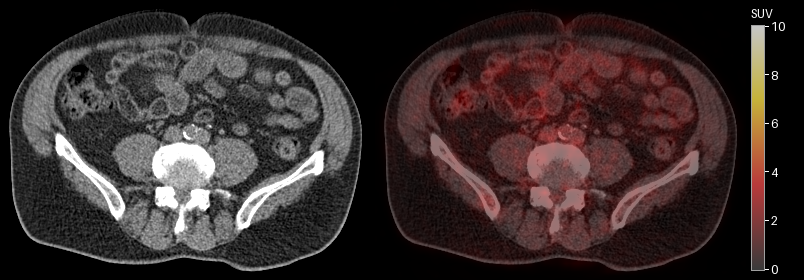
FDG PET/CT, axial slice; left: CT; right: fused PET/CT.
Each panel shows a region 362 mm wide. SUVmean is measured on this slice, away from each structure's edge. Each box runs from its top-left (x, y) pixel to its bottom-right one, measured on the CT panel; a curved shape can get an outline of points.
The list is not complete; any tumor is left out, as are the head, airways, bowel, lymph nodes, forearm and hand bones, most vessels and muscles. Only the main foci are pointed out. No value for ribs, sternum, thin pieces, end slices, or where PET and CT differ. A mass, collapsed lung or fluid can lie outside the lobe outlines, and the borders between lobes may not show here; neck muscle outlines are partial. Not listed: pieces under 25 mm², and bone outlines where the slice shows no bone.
Lower abdomen, at the iliac crests.
Structures:
- Left common iliac artery: (195, 127) to (209, 143)
- Right common iliac artery: (184, 126) to (197, 139)
- Inferior vena cava: (164, 126) to (180, 140)
- Left deep back muscles: (188, 212) to (232, 248); SUVmean 0.9
- Right deep back muscles: (127, 201) to (172, 246); SUVmean 0.8
- Left gluteus medius: outline (307, 175) (314, 178) (314, 183) (303, 197) (267, 219) (255, 219) (259, 207) (271, 195); SUVmean 0.8
- Right gluteus medius: outline (61, 161) (75, 167) (97, 187) (106, 203) (104, 210) (96, 208) (62, 176); SUVmean 0.8
- Left psoas: (215, 140) to (254, 182); SUVmean 1.1
- Right psoas: (114, 134) to (155, 177); SUVmean 1.1
- Left ilium: outline (316, 150) (323, 152) (320, 173) (307, 174) (271, 193) (257, 207) (247, 226) (238, 230) (236, 215) (244, 201) (262, 187) (294, 174); SUVmean 1.2
- Right ilium: outline (56, 134) (63, 135) (78, 157) (115, 187) (124, 204) (121, 219) (111, 214) (110, 206) (98, 187) (56, 151); SUVmean 1.3
- Vertebrae (parts of two levels): (153, 143) to (209, 176) and (155, 187) to (172, 205) and (191, 189) to (209, 208) and (215, 189) to (229, 197) and (162, 194) to (177, 208) and (187, 197) to (201, 210) and (175, 214) to (183, 231)